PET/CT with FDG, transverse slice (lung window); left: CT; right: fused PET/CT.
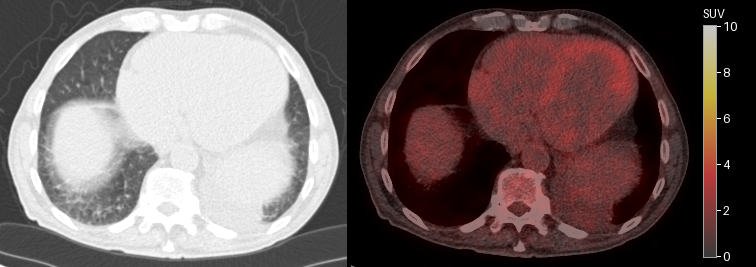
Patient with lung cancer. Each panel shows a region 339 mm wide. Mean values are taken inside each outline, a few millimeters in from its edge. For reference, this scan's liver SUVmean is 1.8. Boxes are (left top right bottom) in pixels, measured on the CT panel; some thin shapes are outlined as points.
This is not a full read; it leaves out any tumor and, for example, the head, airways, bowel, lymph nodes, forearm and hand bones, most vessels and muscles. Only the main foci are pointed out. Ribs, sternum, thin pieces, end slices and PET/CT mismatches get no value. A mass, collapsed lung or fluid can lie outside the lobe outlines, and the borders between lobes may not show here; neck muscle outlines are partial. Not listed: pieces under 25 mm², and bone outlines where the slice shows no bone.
Level of the lung bases and upper abdomen.
Structures:
Left lower lobe: outline 285,135 309,138 303,186 294,203 280,217 269,224 256,224 253,221 261,205 284,188 292,172 and (284 92 295 111); SUVmean 0.7, well below the liver
Right lower lobe: outline 44,105 45,112 55,105 46,121 47,129 42,132 49,136 49,142 38,145 48,159 46,170 53,175 50,183 58,192 111,192 116,178 113,171 119,171 126,162 125,150 154,150 158,158 144,175 137,203 126,217 115,223 94,226 74,220 54,206 38,172 37,139 43,133 37,129 37,123 41,120; SUVmean 0.5, well below the liver
Right middle lobe: (44 30 147 111); SUVmean 0.5, well below the liver
Left upper lobe: (284 76 309 137)
Spleen: (225 147 283 197); SUVmean 1.6, similar to the liver
Myocardium: outline 250,42 263,45 277,59 284,81 280,101 266,120 243,140 220,149 204,146 188,131 185,104 205,67 213,59; SUVmean 2.1, above the liver
Right atrium: (119 68 180 137); SUVmean 1.7, similar to the liver
Left ventricle: (195 53 272 137); SUVmean 1.6, similar to the liver
Right ventricle: (136 33 249 104); SUVmean 1.8, similar to the liver
Aorta: (170 144 198 171); SUVmean 1.5, below the liver
Inferior vena cava: (144 128 174 140)
Left deep back muscles: (175 230 220 249); SUVmean 0.8
Right deep back muscles: (121 229 163 246); SUVmean 1.0
Sternum: (166 16 193 30)
Vertebrae (parts of two levels): (139 168 195 234) and (164 241 172 251); SUVmean 1.9
Right ribs: (54 47 73 71) and (34 92 44 114) and (30 132 37 154) and (31 170 40 192) and (111 202 145 231) and (53 209 77 229)
Left ribs: (279 48 298 78) and (307 101 317 126) and (310 141 317 163) and (302 179 312 198) and (267 218 289 234) and (207 223 234 237)